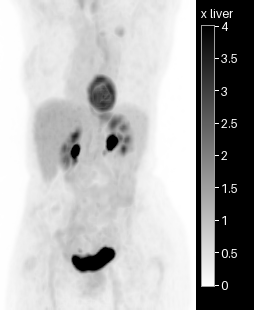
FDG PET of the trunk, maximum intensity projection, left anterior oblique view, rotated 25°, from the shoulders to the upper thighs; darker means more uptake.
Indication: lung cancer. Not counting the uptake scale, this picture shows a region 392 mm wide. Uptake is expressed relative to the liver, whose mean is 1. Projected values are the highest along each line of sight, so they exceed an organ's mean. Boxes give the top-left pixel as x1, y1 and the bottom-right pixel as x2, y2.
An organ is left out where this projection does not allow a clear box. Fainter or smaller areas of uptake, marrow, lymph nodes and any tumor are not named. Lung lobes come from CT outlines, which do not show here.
[{"structure": "left thyroid lobe", "location": "x1=86 y1=0 x2=96 y2=15", "uptake": "projected value about 0.9 x the liver's mean"}, {"structure": "right thyroid lobe", "location": "x1=76 y1=0 x2=86 y2=15", "uptake": "projected value about 1.0 x the liver's mean"}, {"structure": "heart", "location": "x1=62 y1=69 x2=116 y2=113", "uptake": "peak uptake 3.3 times the liver's mean"}, {"structure": "liver", "location": "x1=33 y1=100 x2=106 y2=188", "uptake": "projected value about 1.1 x the liver's mean"}, {"structure": "spleen", "location": "x1=109 y1=104 x2=148 y2=158", "uptake": "projected value about 0.8 x the liver's mean"}, {"structure": "left kidney", "location": "x1=102 y1=112 x2=134 y2=158", "uptake": "peak above 4 times the liver's mean, the top of the scale"}, {"structure": "right kidney", "location": "x1=57 y1=124 x2=84 y2=170", "uptake": "peak above 4 times the liver's mean, the top of the scale"}, {"structure": "urinary bladder", "location": "x1=69 y1=244 x2=117 y2=273", "uptake": "peak above 4 times the liver's mean, the top of the scale"}]